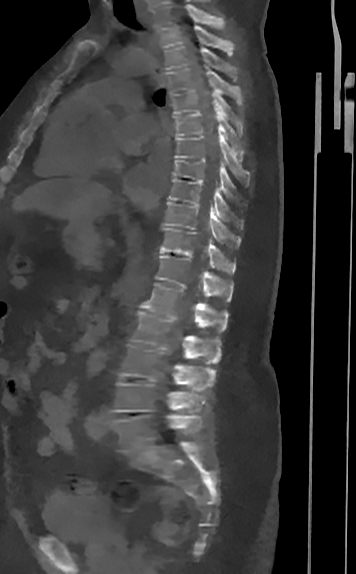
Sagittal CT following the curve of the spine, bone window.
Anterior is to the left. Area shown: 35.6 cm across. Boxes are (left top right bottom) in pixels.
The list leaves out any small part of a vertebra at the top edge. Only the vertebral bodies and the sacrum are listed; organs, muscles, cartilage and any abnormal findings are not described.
The T1 vertebra is at (155 4 174 23). T2 at (160 24 181 43). T3: (166 46 187 65). T4: (168 67 192 89). T5: (172 90 197 111). T6 at (177 112 201 133). T7 at (177 136 204 155). T8 at (175 160 204 179). T9: (172 179 201 201). T10 at (166 202 198 225). T11: (162 228 195 253). T12 at (159 254 189 281). L1 at (148 284 181 315). L2 at (134 312 171 345). L3 at (123 346 161 377). L4: (117 382 153 409). L5: (117 414 154 449). Sacrum and coccyx: (130 440 218 555).